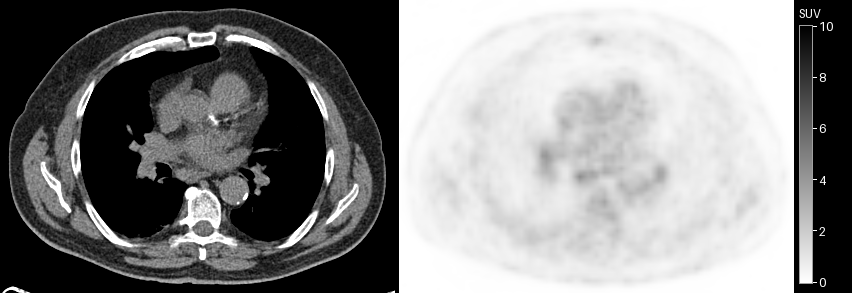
FDG PET/CT, transverse slice; CT on the left, PET in inverted gray scale on the right.
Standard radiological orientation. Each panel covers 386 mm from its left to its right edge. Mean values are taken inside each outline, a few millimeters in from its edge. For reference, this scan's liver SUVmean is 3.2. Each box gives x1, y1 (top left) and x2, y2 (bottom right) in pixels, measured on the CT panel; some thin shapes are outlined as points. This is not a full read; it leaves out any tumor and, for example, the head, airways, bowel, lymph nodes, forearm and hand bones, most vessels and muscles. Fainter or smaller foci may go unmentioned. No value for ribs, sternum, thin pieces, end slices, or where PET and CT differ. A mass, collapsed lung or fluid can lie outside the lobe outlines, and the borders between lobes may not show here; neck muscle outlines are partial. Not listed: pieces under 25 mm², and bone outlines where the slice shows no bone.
Thoracic level.
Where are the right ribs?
At x1=118 y1=43 x2=148 y2=62 and x1=77 y1=83 x2=93 y2=117 and x1=72 y1=141 x2=79 y2=176 and outline 86,205 90,205 94,209 112,234 123,242 136,245 121,245 112,242 97,227 and x1=176 y1=220 x2=183 y2=227.
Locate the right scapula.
Outline 42,163 59,182 62,198 69,211 60,203 57,193 45,179 41,171.
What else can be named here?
Right upper lobe: x1=95 y1=48 x2=217 y2=94 and x1=81 y1=163 x2=114 y2=196; SUVmean about 0.5, well below the liver
Right atrium: x1=157 y1=86 x2=182 y2=124; SUVmean about 2.0, below the liver
Sternum: x1=187 y1=32 x2=216 y2=46
Right lower lobe: x1=91 y1=168 x2=185 y2=237; SUVmean about 1.1, well below the liver
Right middle lobe: x1=81 y1=75 x2=157 y2=174; SUVmean about 0.9, well below the liver
Pulmonary artery: x1=260 y1=175 x2=267 y2=182
Left scapula: outline 355,185 357,186 357,193 354,198 334,219 327,222 340,200
Vertebrae (parts of two levels): x1=169 y1=188 x2=236 y2=247 and x1=200 y1=248 x2=205 y2=259; SUVmean about 2.5
Left upper lobe: x1=252 y1=48 x2=325 y2=176; SUVmean about 0.8, well below the liver
Left lower lobe: x1=231 y1=174 x2=322 y2=241; SUVmean about 0.9, well below the liver
Left ribs: x1=248 y1=38 x2=276 y2=54 and x1=309 y1=83 x2=327 y2=119 and x1=325 y1=151 x2=333 y2=184 and outline 314,212 316,214 313,222 298,241 287,247 278,247 287,242 289,237
Myocardium: x1=232 y1=101 x2=268 y2=133
Right ventricle: x1=206 y1=71 x2=250 y2=110; SUVmean about 1.9, below the liver
Aorta: x1=218 y1=175 x2=248 y2=204 and x1=182 y1=94 x2=210 y2=122; SUVmean about 2.5, below the liver
Left deep back muscles: x1=208 y1=245 x2=248 y2=265; SUVmean about 1.1
Right deep back muscles: x1=154 y1=243 x2=196 y2=261; SUVmean about 1.4
Left atrium: x1=182 y1=131 x2=230 y2=165; SUVmean about 2.3, below the liver